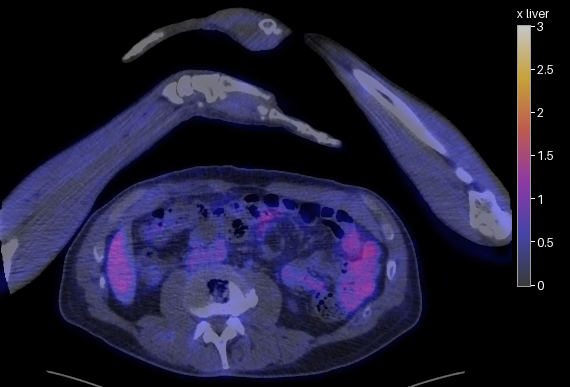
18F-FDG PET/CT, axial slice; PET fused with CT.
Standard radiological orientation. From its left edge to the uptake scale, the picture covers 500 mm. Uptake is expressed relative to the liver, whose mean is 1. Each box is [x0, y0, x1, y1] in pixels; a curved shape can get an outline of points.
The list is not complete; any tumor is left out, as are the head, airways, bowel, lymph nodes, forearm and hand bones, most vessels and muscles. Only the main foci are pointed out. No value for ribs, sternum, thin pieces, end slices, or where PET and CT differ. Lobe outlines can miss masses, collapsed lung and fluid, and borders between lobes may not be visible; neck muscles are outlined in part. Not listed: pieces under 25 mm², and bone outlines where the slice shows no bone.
Abdomen.
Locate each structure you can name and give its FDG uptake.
The left kidney is at [285, 297, 298, 313]. The liver is at [106, 222, 135, 305], mean uptake on this slice 0.9 times the whole liver's mean. Aorta, [207, 242, 226, 261], mean uptake 0.8 times the liver's. Inferior vena cava, [187, 249, 208, 267], mean uptake 0.8 times the liver's. Left deep back muscles, [231, 330, 302, 368], mean uptake 0.2 times the liver's. Right deep back muscles [146, 337, 217, 369]: mean uptake 0.3 times the liver's. Left psoas, [248, 272, 280, 320], mean uptake 0.2 times the liver's. The right psoas is at [160, 270, 187, 326], mean uptake 0.2 times the liver's. Left humerus at [479, 226, 492, 235]. Vertebrae (parts of two levels): outline 240,295 242,300 246,301 247,308 238,311 237,314 212,313 208,316 201,316 201,310 208,310 214,306 220,306 223,309 230,307 232,301 236,303 240,299 and [228, 318, 243, 333] and outline 201,321 208,323 208,328 217,337 228,327 234,330 233,337 225,341 227,368 223,368 223,360 217,346 211,340 206,342 203,339 204,332 208,329 200,323 and [194, 324, 205, 337]. Right rib: [94, 252, 102, 259]. Left ribs: [388, 260, 394, 277] and [365, 306, 370, 314].